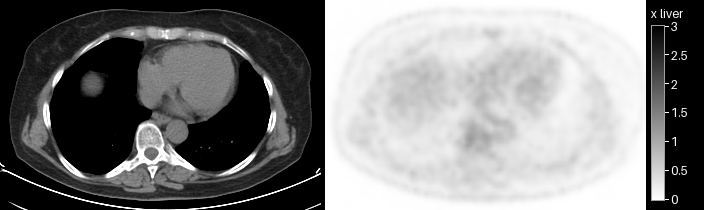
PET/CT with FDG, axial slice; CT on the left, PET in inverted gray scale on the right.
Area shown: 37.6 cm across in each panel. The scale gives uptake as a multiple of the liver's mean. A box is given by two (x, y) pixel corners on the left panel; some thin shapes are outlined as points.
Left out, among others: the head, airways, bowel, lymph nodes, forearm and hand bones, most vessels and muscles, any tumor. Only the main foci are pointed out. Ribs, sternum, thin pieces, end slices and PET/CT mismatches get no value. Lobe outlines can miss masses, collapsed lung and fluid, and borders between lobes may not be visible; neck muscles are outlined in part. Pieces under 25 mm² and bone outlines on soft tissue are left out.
The slice passes through the chest.
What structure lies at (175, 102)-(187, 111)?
Left atrium.
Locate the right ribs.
At (81, 37)-(104, 53) and (52, 69)-(62, 87) and (44, 104)-(50, 128) and (60, 157)-(85, 178) and (107, 157)-(133, 177).
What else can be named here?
Sternum: (157, 30)-(173, 37)
Left lower lobe: (176, 97)-(269, 171); mean uptake 0.2 times the liver's
Right deep back muscles: (119, 167)-(148, 186); mean uptake 0.5 times the liver's
Right atrium: (137, 62)-(170, 103); mean uptake 0.7 times the liver's
Left upper lobe: (231, 63)-(267, 103); mean uptake 0.2 times the liver's
Left ventricle: (182, 54)-(228, 107); mean uptake 0.7 times the liver's
Right lower lobe: (51, 68)-(149, 173); mean uptake 0.3 times the liver's
Inferior vena cava: (140, 93)-(158, 107)
Left ribs: (224, 40)-(247, 58) and (264, 77)-(271, 95) and (267, 112)-(275, 132) and (166, 145)-(193, 169) and (218, 154)-(254, 176)
Aorta: (166, 120)-(188, 142); mean uptake 0.7 times the liver's
Vertebrae (parts of two levels): (127, 124)-(174, 170) and (148, 166)-(156, 176); mean uptake 1.0 times the liver's
Right ventricle: (155, 45)-(212, 84); mean uptake 0.6 times the liver's
Myocardium: outline (213, 49) (221, 49) (230, 56) (234, 65) (234, 81) (223, 104) (210, 114) (200, 115) (191, 108) (208, 105) (220, 94) (229, 76) (227, 58) (218, 53) (210, 56) (184, 88) (181, 96) (177, 83) (198, 58); mean uptake 0.6 times the liver's
Left deep back muscles: (156, 165)-(190, 182); mean uptake 0.4 times the liver's
Right middle lobe: (71, 38)-(139, 83); mean uptake 0.3 times the liver's
Liver: (85, 75)-(98, 92)